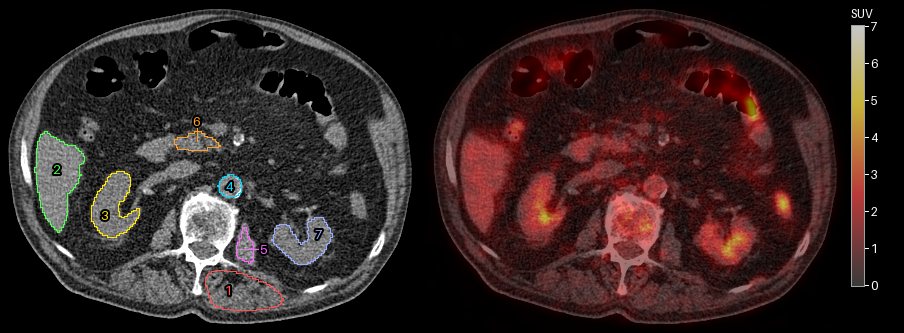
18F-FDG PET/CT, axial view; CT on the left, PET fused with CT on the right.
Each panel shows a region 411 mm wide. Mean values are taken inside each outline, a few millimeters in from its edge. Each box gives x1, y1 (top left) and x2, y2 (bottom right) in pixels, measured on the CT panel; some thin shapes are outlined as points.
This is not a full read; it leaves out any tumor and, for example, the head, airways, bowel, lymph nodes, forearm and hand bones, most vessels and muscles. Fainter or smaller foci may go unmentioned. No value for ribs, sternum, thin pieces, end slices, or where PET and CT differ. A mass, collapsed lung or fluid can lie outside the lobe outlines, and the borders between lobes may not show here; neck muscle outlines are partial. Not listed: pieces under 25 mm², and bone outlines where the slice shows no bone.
Abdominal level.
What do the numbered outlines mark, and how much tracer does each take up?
1: left paraspinal muscles, mean SUV 0.7
2: liver, mean SUV 1.9
3: right kidney, mean SUV 2.3
4: aorta, mean SUV 1.9
5: left psoas muscle, mean SUV 0.8
6: pancreas, mean SUV 1.5
7: left kidney, mean SUV 2.6
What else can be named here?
IVC: x1=167 y1=159 x2=196 y2=178; mean SUV 1.2
Right paraspinal muscles: x1=114 y1=262 x2=190 y2=301; mean SUV 0.7
Right psoas muscle: x1=154 y1=214 x2=172 y2=246; mean SUV 0.8
Vertebra: x1=175 y1=194 x2=238 y2=294; mean SUV 2.2
Right ribs: x1=20 y1=148 x2=29 y2=181 and x1=54 y1=242 x2=72 y2=257
Left ribs: x1=370 y1=231 x2=384 y2=255 and x1=305 y1=284 x2=326 y2=290
Increased uptake in or close to the left kidney lies at x1=299 y1=243 x2=305 y2=252 and x1=307 y1=237 x2=314 y2=241; brightest of these: SUV up to 4.4 here. On PET there is increased uptake at x1=115 y1=212 x2=124 y2=221, in or next to the right kidney (SUV up to 5.5 here).
There is also increased uptake at x1=322 y1=99 x2=331 y2=118 and x1=355 y1=198 x2=361 y2=208 (highest among them: SUV up to 5.5 here), outside the named organs.